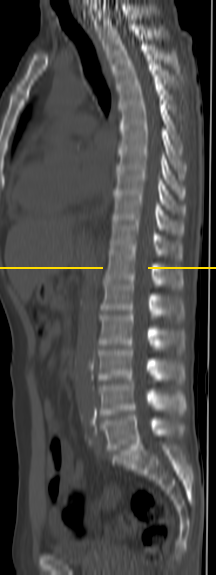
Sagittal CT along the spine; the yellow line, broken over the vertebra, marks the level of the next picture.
The line runs through the body of T12.
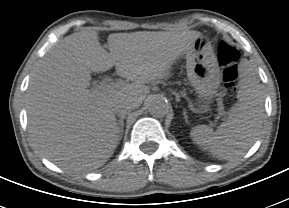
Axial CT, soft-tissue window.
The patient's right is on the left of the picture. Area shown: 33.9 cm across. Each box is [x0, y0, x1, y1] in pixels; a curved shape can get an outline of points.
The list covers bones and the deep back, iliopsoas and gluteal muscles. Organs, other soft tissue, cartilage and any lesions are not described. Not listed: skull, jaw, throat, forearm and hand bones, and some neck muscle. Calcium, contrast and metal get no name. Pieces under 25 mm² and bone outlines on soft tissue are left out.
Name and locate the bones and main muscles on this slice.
The T12 vertebra is at [130, 118, 168, 179]. Left rib 7 at [244, 41, 249, 50]. Left rib 8: [259, 69, 266, 82]. Left rib 9: [266, 98, 270, 114]. The left rib 10 is at [246, 142, 259, 157]. The left rib 11 is at [205, 166, 220, 171]. Left rib 12 at [170, 143, 184, 157]. Right rib 8: [21, 76, 28, 90]. The right rib 9 is at [20, 110, 25, 129]. Right rib 10 at [43, 159, 60, 172]. The right rib 11 is at [86, 174, 100, 179]. Right rib 12 at [119, 144, 130, 159]. Left paraspinal muscles at [155, 159, 204, 184]. Right paraspinal muscles at [101, 163, 147, 187].